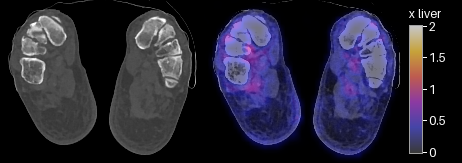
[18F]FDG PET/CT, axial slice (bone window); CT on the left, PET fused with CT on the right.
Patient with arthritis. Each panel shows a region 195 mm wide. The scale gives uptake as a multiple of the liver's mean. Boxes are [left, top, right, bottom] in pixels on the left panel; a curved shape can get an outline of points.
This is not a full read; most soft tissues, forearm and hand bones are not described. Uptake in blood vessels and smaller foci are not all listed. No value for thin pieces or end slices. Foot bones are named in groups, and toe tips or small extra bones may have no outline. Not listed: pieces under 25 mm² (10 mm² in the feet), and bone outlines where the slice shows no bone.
The slice passes through the ankles or feet.
Left tarsal bones, [136, 15, 183, 87], mean uptake 0.2 times the liver's. Right tarsal bones, [19, 14, 66, 83], mean uptake 0.2 times the liver's.